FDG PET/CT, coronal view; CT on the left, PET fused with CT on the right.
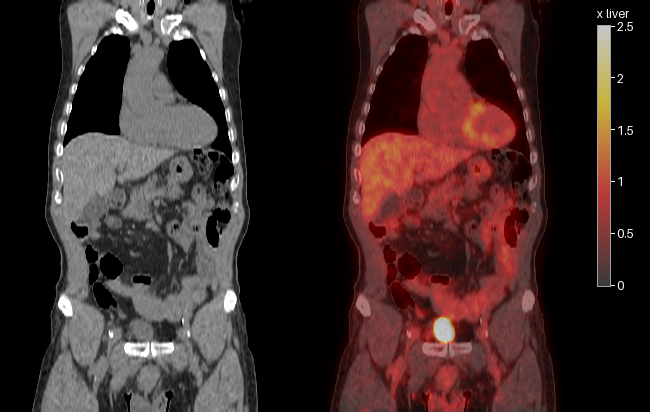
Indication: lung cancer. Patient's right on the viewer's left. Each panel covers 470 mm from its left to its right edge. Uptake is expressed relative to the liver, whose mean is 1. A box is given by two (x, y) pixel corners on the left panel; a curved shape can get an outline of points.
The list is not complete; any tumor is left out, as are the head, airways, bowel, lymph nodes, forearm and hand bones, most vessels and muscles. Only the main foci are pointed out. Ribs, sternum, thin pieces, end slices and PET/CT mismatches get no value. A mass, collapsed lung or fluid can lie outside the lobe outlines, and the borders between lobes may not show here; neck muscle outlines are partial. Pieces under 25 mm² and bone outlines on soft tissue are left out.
The plane lies in the front part of the trunk.
Urinary bladder, (133, 321)-(152, 339), peak above 2.5 times the liver's mean, the top of the scale. Gallbladder (78, 197)-(106, 224): mean uptake 0.5 times the liver's. The liver is at (62, 134)-(173, 224), mean uptake on this slice 1.0 times the whole liver's mean. The right lower lobe is at (98, 128)-(117, 133) and (64, 137)-(69, 143). Right middle lobe, (65, 100)-(120, 136), mean uptake 0.2 times the liver's. Left upper lobe outline (172, 41) (193, 41) (199, 50) (201, 58) (206, 62) (224, 109) (231, 158) (222, 146) (221, 149) (220, 146) (219, 149) (217, 146) (213, 146) (218, 139) (218, 134) (219, 137) (221, 133) (221, 119) (218, 118) (216, 109) (211, 108) (210, 105) (204, 105) (198, 99) (197, 102) (191, 102) (188, 96) (180, 93) (177, 84) (172, 80) (168, 65): mean uptake 0.2 times the liver's. Right upper lobe (73, 34)-(129, 102): mean uptake 0.2 times the liver's. The pancreas is at (121, 175)-(154, 221) and (166, 175)-(183, 199), mean uptake 0.6 times the liver's. The stomach is at (170, 156)-(193, 183), mean uptake 0.8 times the liver's. Left thyroid lobe: (153, 12)-(157, 21). Right thyroid lobe at (140, 12)-(149, 24). The myocardium is at outline (178, 103) (194, 103) (195, 106) (201, 106) (205, 112) (209, 112) (217, 128) (216, 136) (211, 140) (211, 143) (207, 143) (206, 146) (195, 146) (194, 149) (183, 149) (182, 146) (172, 146) (169, 140) (165, 139) (158, 127) (158, 122) (161, 122) (162, 125) (167, 125) (175, 136) (179, 137) (180, 140) (185, 140) (186, 144) (201, 144) (202, 140) (207, 140) (210, 136) (212, 130) (210, 122) (200, 111) (192, 111) (191, 108) (188, 111) (177, 111) (176, 114) (168, 111) (167, 106) (177, 106), mean uptake 1.0 times the liver's. The right atrium is at (118, 103)-(155, 143), mean uptake 0.7 times the liver's. Left ventricle, (158, 109)-(211, 143), mean uptake 0.8 times the liver's. The right ventricle is at (151, 125)-(171, 146). Aorta (124, 47)-(163, 118): mean uptake 0.7 times the liver's. Left iliac or femoral artery: (183, 303)-(190, 336). Right external iliac or femoral artery at (109, 328)-(114, 336). The left external iliac or femoral vein is at (178, 328)-(191, 355). The right external iliac or femoral vein is at (109, 331)-(121, 345). The portal and splenic vein is at (147, 187)-(165, 199) and (118, 165)-(124, 171). Pulmonary artery (152, 75)-(173, 102): mean uptake 0.7 times the liver's. Left iliopsoas (192, 297)-(225, 361): mean uptake 0.3 times the liver's. The right iliopsoas is at (70, 303)-(103, 364), mean uptake 0.4 times the liver's. Left pubic bone (151, 343)-(173, 355): mean uptake 0.4 times the liver's. The left ilium is at (224, 290)-(235, 311), mean uptake 0.4 times the liver's. The right pubic bone is at (125, 343)-(148, 355), mean uptake 0.5 times the liver's. Right ilium (59, 297)-(71, 314): mean uptake 0.4 times the liver's. The left clavicle is at (161, 16)-(181, 33), mean uptake 0.4 times the liver's. Right clavicle (116, 9)-(136, 30): mean uptake 0.3 times the liver's. The right ribs are at (106, 28)-(111, 33) and (92, 47)-(96, 55) and (78, 66)-(83, 74) and (72, 84)-(76, 93) and (67, 103)-(71, 114) and (61, 125)-(66, 133) and (57, 144)-(61, 155) and (56, 169)-(62, 180). Left ribs at (200, 50)-(204, 58) and (213, 75)-(217, 80) and (219, 87)-(224, 99) and (225, 109)-(229, 121) and (228, 131)-(232, 139) and (232, 153)-(238, 161) and (232, 178)-(238, 186).